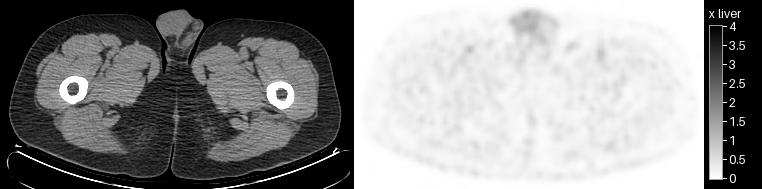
18F-FDG PET/CT, axial slice; left: CT; right: PET, darker meaning more uptake.
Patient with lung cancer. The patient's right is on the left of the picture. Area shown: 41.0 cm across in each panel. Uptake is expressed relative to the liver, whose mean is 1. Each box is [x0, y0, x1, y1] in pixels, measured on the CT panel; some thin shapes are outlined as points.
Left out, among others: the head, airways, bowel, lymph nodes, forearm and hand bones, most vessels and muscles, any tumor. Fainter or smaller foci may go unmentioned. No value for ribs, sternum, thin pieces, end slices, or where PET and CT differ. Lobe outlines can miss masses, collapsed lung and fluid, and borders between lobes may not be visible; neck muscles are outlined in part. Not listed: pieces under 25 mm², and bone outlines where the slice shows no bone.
Level of the upper thighs, below the pelvic bones.
The left gluteus maximus is at [218, 116, 293, 157], about 0.3 x liver. Right gluteus maximus [58, 109, 117, 150]: about 0.3 x liver. Left femur [267, 81, 294, 109]: about 0.1 x liver. Right femur [59, 76, 87, 103]: about 0.3 x liver.